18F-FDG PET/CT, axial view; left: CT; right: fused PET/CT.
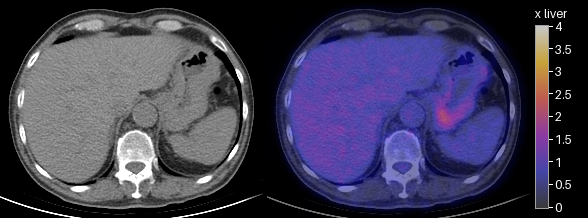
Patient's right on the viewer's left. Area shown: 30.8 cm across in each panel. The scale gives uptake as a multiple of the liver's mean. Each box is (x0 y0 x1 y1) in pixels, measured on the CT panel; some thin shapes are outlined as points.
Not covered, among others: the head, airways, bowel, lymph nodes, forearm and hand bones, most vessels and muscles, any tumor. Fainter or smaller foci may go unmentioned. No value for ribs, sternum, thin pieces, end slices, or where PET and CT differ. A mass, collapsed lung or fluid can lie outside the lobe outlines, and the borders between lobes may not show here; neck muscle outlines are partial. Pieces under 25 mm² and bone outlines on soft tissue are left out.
Abdomen.
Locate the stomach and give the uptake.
At (155 41 218 130); mean uptake 1.0 times the liver's; within 1 cm of its outline or inside it: peak uptake 2.0 times the liver's mean.
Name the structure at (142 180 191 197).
Left deep back muscles, mean uptake 0.4 times the liver's.
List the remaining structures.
Spleen: (168 107 236 163); mean uptake 0.8 times the liver's
Right deep back muscles: (91 181 132 197); mean uptake 0.4 times the liver's
Left ribs: (213 38 226 50) and (236 69 242 82) and (243 103 247 118) and (228 144 238 160) and (197 176 211 182)
Right ribs: (28 53 38 66) and (18 90 23 106) and (19 126 25 142) and (35 164 49 177) and (71 186 87 191)
Liver: (23 35 178 181); mean uptake on this slice 1.0 times the whole liver's mean
Left lower lobe: (217 52 240 92)
Aorta: (132 103 157 126); mean uptake 0.9 times the liver's
Inferior vena cava: (113 102 126 115)
Vertebrae (parts of two levels): (116 131 154 177) and (119 175 148 187) and (132 190 139 197)